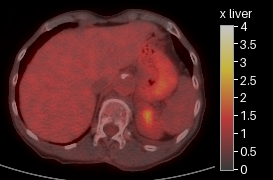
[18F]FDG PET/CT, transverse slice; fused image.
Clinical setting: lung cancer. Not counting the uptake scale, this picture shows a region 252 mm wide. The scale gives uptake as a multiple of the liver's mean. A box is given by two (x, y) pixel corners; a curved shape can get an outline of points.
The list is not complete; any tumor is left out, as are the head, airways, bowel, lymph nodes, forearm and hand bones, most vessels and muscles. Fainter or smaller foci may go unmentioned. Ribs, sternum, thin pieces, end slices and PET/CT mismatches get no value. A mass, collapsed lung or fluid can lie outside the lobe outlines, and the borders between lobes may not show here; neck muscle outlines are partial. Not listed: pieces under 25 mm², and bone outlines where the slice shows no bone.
Level of the lung bases and upper abdomen.
| Structure | Location | Uptake |
|---|---|---|
| left kidney | (137, 102)-(170, 137) | mean uptake 1.5 times the liver's |
| liver | (19, 21)-(154, 141) | here 1.0 times the whole liver's mean |
| left lower lobe | outline (174, 37) (177, 38) (179, 43) (186, 49) (190, 57) (192, 64) (191, 72) (176, 50) | - |
| right lower lobe | outline (57, 26) (61, 28) (59, 31) (51, 34) (36, 48) (19, 78) (20, 64) (28, 48) (42, 34) (50, 32) | - |
| right middle lobe | (60, 23)-(74, 27) | - |
| spleen | (159, 76)-(193, 133) | mean uptake 0.8 times the liver's |
| stomach | (147, 33)-(160, 48) | - |
| aorta | (114, 76)-(136, 95) | mean uptake 0.9 times the liver's |
| inferior vena cava | (93, 80)-(108, 91) | - |
| left deep back muscles | (112, 144)-(159, 164) | mean uptake 0.4 times the liver's |
| right deep back muscles | (68, 141)-(103, 158) | mean uptake 0.4 times the liver's |
| vertebra | (93, 99)-(129, 148) | mean uptake 0.7 times the liver's |
| right ribs | (18, 50)-(25, 59) and (13, 75)-(17, 84) and (13, 101)-(16, 114) and (27, 130)-(36, 139) and (65, 144)-(74, 148) | - |
| left ribs | (168, 26)-(179, 36) and (190, 53)-(196, 64) and (192, 76)-(197, 88) and (194, 101)-(199, 114) and (177, 130)-(187, 141) and (144, 146)-(156, 150) | - |
Increased uptake in or close to the left kidney lies at (146, 112)-(149, 119); peak uptake 2.3 times the liver's mean.